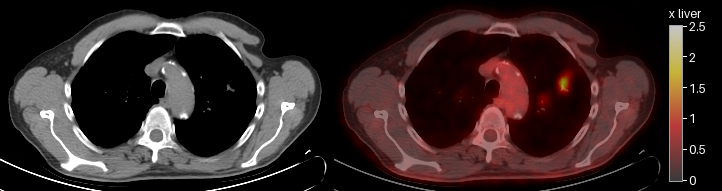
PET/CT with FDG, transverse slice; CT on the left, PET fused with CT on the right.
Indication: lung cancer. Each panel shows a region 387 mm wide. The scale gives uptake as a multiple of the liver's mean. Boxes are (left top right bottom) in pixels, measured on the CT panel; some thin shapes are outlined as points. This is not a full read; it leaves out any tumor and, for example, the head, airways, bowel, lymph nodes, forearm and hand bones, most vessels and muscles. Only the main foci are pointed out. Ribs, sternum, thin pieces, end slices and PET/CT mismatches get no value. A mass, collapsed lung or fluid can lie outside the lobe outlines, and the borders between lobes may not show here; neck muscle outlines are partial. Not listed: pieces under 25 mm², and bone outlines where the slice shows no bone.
Thoracic level.
The lower lobe of the left lung is at (175 116 244 155), about 0.2 x liver. The upper lobe of the left lung is at (176 35 256 127), about 0.2 x liver. Upper lobe of the right lung (71 32 174 147): about 0.2 x liver. Aorta (167 65 193 114): about 0.7 x liver. Left paraspinal muscles (159 149 183 165): about 0.4 x liver. Right paraspinal muscles, (127 146 150 163), about 0.3 x liver. Left scapula: outline 283,102 293,103 293,106 283,113 281,126 275,137 258,152 256,161 253,164 243,166 242,164 249,160 276,133 280,124. Right scapula: outline 44,110 53,113 52,129 70,152 89,161 100,161 106,169 87,163 80,163 71,169 63,167 62,164 68,160 68,155 53,135 50,120 41,115 41,111. Sternum: (152 22 183 35). Vertebrae (parts of two levels): (150 107 167 118) and (135 114 178 149) and (152 149 157 161). Right ribs: (84 41 101 62) and (65 85 70 97) and (65 105 73 119) and (74 128 96 151). The left ribs are at (224 39 240 57) and (257 82 263 95) and (255 105 263 118) and (172 126 174 135) and (238 126 253 146).
Focal uptake in the left lung field, in or next to the upper lobe of the left lung, at (226 78 232 88): up to 2.0 x liver.